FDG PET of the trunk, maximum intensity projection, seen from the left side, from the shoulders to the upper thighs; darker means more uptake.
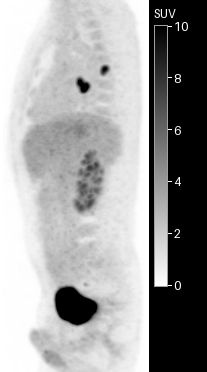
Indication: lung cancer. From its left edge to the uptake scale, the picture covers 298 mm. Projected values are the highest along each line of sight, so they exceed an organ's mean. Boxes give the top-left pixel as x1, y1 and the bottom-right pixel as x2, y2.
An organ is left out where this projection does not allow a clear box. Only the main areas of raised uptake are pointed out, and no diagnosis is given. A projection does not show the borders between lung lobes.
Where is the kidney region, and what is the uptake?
At x1=68 y1=143 x2=106 y2=216; peak SUV 7.9 in this picture.
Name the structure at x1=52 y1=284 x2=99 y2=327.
Urinary bladder, peak above SUV 10, the top of the scale.
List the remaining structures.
Liver: x1=18 y1=111 x2=122 y2=194; projected value about SUV 3.3
Focal uptake at the level of the chest, at x1=75 y1=76 x2=90 y2=94: peak above SUV 10, the top of the scale. A focus of increased uptake lies at the level of the chest, at x1=99 y1=64 x2=108 y2=76; peak above SUV 10, the top of the scale.